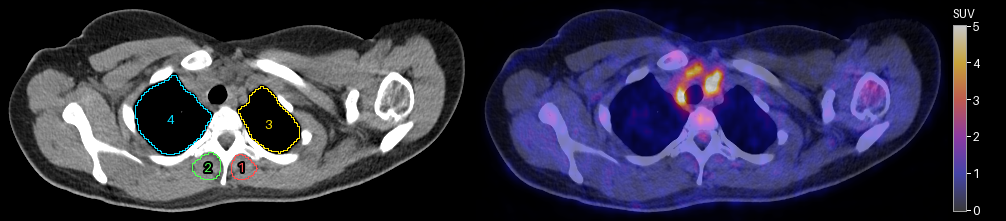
18F-FDG PET/CT, axial view; CT on the left, PET fused with CT on the right.
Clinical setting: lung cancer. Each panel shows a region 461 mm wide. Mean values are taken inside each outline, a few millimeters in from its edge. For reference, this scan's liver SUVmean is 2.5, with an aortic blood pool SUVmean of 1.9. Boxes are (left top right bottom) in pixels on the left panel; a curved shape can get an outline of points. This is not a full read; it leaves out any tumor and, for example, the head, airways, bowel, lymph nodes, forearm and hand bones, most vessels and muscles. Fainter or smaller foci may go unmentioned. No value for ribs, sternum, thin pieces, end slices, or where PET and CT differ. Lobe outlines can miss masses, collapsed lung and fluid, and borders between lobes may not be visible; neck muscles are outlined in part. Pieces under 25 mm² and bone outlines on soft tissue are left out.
Level of the thoracic inlet.
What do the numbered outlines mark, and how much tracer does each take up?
1: left deep back muscles, SUVmean 0.9
2: right deep back muscles, SUVmean 0.8
3: left upper lobe, SUVmean 0.8, well below the liver
4: right upper lobe, SUVmean 0.8, well below the liver
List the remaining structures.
Left clavicle: (251 60 301 83)
Right clavicle: (182 50 210 69); SUVmean 1.6
Left humerus: (374 73 414 123); SUVmean 1.4
Left scapula: (379 120 411 152) and (346 91 371 125); SUVmean 1.1
Right scapula: outline 72,103 82,110 95,139 127,150 147,170 125,154 103,153 100,162 106,181 98,180 94,175 94,161 79,130 63,117 65,108; SUVmean 1.1
Vertebrae (parts of two levels): (209 108 240 128) and outline 212,132 219,132 216,141 224,151 234,144 235,132 239,132 243,144 254,149 257,159 237,151 225,169 225,181 221,182 224,165 220,155 208,150 195,156 200,146 211,141; SUVmean 2.0
Right ribs: (149 69 171 84) and (123 105 134 131) and outline 208,129 210,133 208,139 180,161 174,164 161,164 152,159 158,155 176,157 183,154 200,140
Left ribs: (278 97 291 111) and outline 243,130 264,151 278,155 296,155 296,158 288,162 277,162 260,155 244,140 and (301 131 310 144)
A focus of increased uptake lies in the lower neck or upper chest, near the midline, at (228 70 245 94); peak above SUV 5, the top of the scale. Focal uptake in the chest, right of the midline, next to the right upper lobe, at (200 86 210 105): peak above SUV 5, the top of the scale. There is a focus of increased uptake in the lower neck or upper chest, near the midline (peak SUV 4.4 in this picture), at (210 65 225 77).